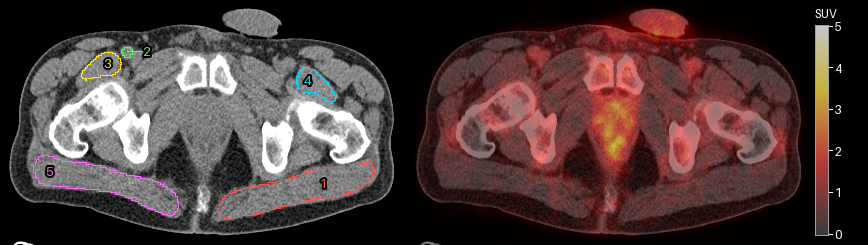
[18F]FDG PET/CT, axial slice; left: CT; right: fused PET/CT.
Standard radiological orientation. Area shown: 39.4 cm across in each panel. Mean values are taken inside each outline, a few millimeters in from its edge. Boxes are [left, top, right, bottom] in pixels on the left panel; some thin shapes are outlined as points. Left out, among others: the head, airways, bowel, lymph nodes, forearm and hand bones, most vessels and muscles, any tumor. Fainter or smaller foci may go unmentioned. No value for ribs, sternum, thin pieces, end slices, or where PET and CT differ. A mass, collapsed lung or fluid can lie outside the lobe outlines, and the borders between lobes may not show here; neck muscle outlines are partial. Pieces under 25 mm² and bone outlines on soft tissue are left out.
Pelvic level.
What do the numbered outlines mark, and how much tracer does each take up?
1: left gluteus maximus, SUVmean about 0.5
2: right femoral artery
3: right iliopsoas, SUVmean about 0.6
4: left iliopsoas, SUVmean about 0.7
5: right gluteus maximus, SUVmean about 0.4
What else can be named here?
Left femoral artery: [285, 59, 295, 69]
Right femoral vein: [133, 52, 140, 60]
Left ischium: [262, 121, 292, 174]; SUVmean about 1.4
Left pubic bone: [210, 55, 235, 94]; SUVmean about 1.6
Right ischium: [115, 113, 149, 163]; SUVmean about 1.2
Right pubic bone: [176, 53, 206, 91]; SUVmean about 1.7
Coccyx or lowest sacrum: [198, 192, 206, 211]
Left femur: [291, 101, 369, 163]; SUVmean about 0.6
Right femur: [49, 82, 127, 157]; SUVmean about 0.8